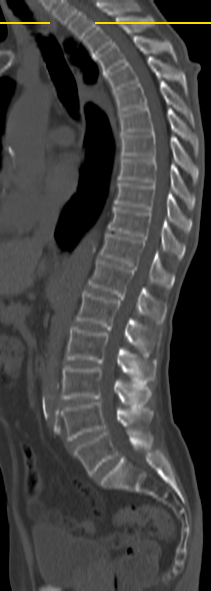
The yellow line on this side view shows where the following axial slice lies.
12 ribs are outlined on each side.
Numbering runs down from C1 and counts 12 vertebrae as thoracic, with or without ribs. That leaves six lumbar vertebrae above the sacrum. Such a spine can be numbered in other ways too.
Level: T2.
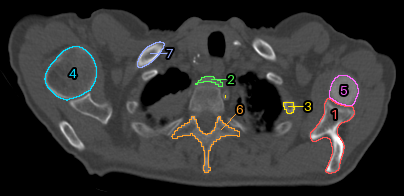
Transverse CT slice, bone window.
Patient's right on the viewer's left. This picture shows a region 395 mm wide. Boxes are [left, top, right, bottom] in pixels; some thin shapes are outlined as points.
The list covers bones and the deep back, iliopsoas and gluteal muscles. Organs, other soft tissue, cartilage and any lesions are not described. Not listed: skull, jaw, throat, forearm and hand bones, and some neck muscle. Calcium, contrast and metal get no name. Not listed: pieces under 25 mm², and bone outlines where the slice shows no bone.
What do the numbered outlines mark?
1: left scapula
2: T1
3: left rib 2
4: right humerus
5: left humerus
6: T3
7: right clavicle
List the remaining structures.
T2: [189, 87, 223, 110]
Left rib 1: [266, 73, 282, 84]
Left rib 3: [275, 122, 291, 135] and [226, 118, 243, 128]
Right rib 1: [143, 70, 157, 79]
Right rib 2: [127, 101, 137, 112]
Right rib 3: [131, 118, 184, 136]
Left clavicle: [252, 37, 275, 60]
Right scapula: [67, 91, 111, 123] and [59, 121, 84, 150]
Left paraspinal muscles: [212, 139, 245, 164]
Right paraspinal muscles: [171, 136, 200, 163]